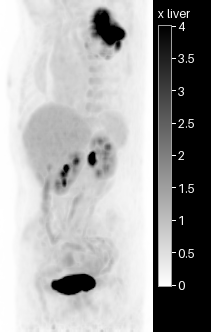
MIP of an FDG PET scan, seen from 60° left of the front (left anterior oblique), shoulders to thighs, in inverted gray scale.
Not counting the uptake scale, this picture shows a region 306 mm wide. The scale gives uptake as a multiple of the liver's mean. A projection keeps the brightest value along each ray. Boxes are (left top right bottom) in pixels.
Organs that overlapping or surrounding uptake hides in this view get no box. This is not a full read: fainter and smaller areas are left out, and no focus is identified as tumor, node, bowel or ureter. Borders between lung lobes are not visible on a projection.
Liver (20 101 93 180): projected value about 1.1 x the liver's mean. Spleen, (96 104 129 152), projected value about 0.7 x the liver's mean. Left kidney (84 131 118 182): peak above 4 times the liver's mean, the top of the scale. Right kidney (46 149 86 195): peak above 4 times the liver's mean, the top of the scale. Urinary bladder (48 271 98 297): peak above 4 times the liver's mean, the top of the scale.
Increased uptake in the chest, left of the midline covers (88 6 127 51) (peak above 4 times the liver's mean, the top of the scale).